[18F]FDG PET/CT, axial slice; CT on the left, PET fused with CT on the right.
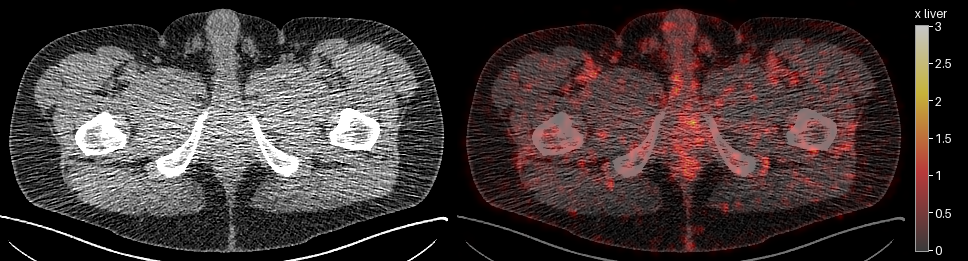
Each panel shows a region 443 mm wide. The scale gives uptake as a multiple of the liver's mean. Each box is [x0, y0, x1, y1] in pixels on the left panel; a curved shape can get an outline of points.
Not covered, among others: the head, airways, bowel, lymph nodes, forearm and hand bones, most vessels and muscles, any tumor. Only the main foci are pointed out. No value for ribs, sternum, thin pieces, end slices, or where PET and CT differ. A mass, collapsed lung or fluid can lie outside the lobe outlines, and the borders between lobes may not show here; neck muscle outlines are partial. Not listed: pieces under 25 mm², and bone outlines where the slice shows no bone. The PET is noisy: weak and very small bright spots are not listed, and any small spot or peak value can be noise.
Pelvis.
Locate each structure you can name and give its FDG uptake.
Left gluteus maximus, [255, 161, 393, 211], mean uptake 0.2 times the liver's. Right gluteus maximus [66, 164, 202, 212]: mean uptake 0.1 times the liver's. Right iliopsoas: [110, 98, 119, 106]. The left inferior pubic (ischiopubic) ramus and ischium are at outline 246,113 256,118 260,131 270,144 299,159 293,174 278,174 267,163, mean uptake 0.5 times the liver's. Right inferior pubic (ischiopubic) ramus and ischium outline 204,110 206,118 199,140 183,172 173,177 161,174 155,161 187,140: mean uptake 0.5 times the liver's. Left femur [330, 108, 379, 149]: mean uptake 0.3 times the liver's. Right femur, [75, 112, 125, 155], mean uptake 0.4 times the liver's.